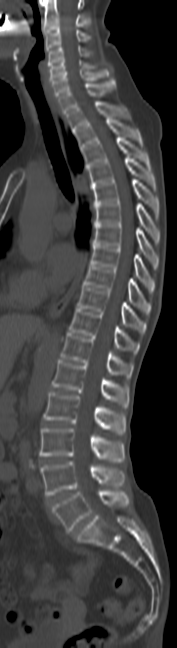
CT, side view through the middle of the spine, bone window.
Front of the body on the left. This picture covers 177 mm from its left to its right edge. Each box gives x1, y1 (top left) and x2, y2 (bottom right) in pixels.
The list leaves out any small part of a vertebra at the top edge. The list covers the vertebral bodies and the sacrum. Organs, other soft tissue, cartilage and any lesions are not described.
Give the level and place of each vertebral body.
The C2 vertebra is at x1=42 y1=0 x2=60 y2=32 (cut by the top edge). C3: x1=45 y1=33 x2=61 y2=47. C4 at x1=48 y1=50 x2=64 y2=62. The C5 vertebra is at x1=50 y1=65 x2=65 y2=77. C6 at x1=53 y1=79 x2=67 y2=92. C7 at x1=60 y1=95 x2=74 y2=109. T1 at x1=67 y1=110 x2=85 y2=127. T2 at x1=76 y1=126 x2=95 y2=145. T3 at x1=83 y1=144 x2=105 y2=161. The T4 vertebra is at x1=89 y1=162 x2=110 y2=179. T5 at x1=94 y1=183 x2=117 y2=206. T6 at x1=97 y1=204 x2=119 y2=224. The T7 vertebra is at x1=95 y1=225 x2=121 y2=245. T8: x1=92 y1=246 x2=118 y2=266. T9 at x1=87 y1=267 x2=115 y2=287. T10 at x1=79 y1=289 x2=108 y2=311. The T11 vertebra is at x1=71 y1=312 x2=100 y2=335. T12: x1=63 y1=338 x2=93 y2=362. L1 at x1=53 y1=364 x2=85 y2=389. L2 at x1=44 y1=393 x2=79 y2=419. L3: x1=41 y1=429 x2=73 y2=455. L4 at x1=41 y1=462 x2=76 y2=494. The L5 vertebra is at x1=54 y1=494 x2=89 y2=528. Sacrum and coccyx: x1=75 y1=513 x2=160 y2=638.